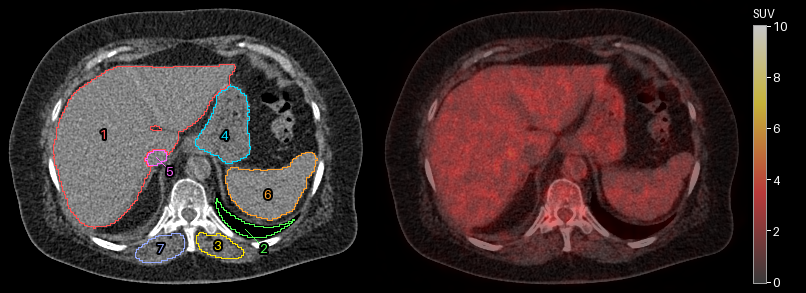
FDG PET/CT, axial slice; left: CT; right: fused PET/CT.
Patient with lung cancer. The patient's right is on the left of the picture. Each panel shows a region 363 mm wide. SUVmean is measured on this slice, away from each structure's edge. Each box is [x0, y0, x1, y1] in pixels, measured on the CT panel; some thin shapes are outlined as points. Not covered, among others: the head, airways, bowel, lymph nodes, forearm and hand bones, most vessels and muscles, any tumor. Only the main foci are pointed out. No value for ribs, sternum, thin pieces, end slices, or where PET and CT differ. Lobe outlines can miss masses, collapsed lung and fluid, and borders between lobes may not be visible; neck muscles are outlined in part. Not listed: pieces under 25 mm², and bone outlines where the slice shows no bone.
Level of the lung bases and upper abdomen.
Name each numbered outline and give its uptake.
1: liver, SUVmean 2.5
2: left lower lobe
3: left deep back muscles, SUVmean 0.9
4: stomach, SUVmean 2.3
5: inferior vena cava, SUVmean 1.5
6: spleen, SUVmean 2.0
7: right deep back muscles, SUVmean 1.0
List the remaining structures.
Right adrenal gland: [144, 170, 154, 188]
Aorta: [185, 156, 210, 178]; SUVmean 2.0
Vertebrae (parts of two levels): [165, 180, 214, 233] and [185, 227, 195, 251]; SUVmean 2.6
Right ribs: [53, 101, 60, 120] and [50, 159, 58, 189] and [149, 208, 169, 236] and [93, 238, 126, 249]
Left ribs: [313, 102, 318, 118] and [312, 162, 323, 195] and [207, 208, 233, 236] and [251, 238, 278, 248]